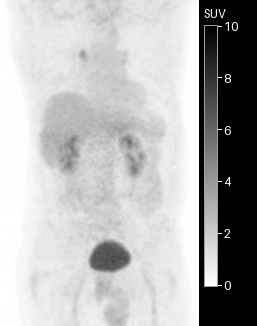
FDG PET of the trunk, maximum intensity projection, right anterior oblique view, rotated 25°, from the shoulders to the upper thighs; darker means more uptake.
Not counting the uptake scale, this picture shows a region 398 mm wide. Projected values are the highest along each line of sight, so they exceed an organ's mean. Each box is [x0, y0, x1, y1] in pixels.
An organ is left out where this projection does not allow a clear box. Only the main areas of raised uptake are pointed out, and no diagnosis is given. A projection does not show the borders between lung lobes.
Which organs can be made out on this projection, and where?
Organs that stand out:
Spleen: [124, 115, 171, 147]; projected value about SUV 1.9
Left kidney: [114, 131, 150, 185]; peak SUV 5.8 in this picture
Right kidney: [49, 134, 89, 182]; peak SUV 5.5 in this picture
Urinary bladder: [87, 239, 132, 273]; peak SUV 7.2 in this picture
Focal uptake in the right lung field, in or next to the right upper lobe, at [79, 50, 86, 59]: peak SUV 4.0 in this picture.